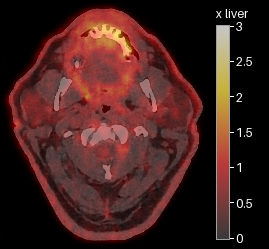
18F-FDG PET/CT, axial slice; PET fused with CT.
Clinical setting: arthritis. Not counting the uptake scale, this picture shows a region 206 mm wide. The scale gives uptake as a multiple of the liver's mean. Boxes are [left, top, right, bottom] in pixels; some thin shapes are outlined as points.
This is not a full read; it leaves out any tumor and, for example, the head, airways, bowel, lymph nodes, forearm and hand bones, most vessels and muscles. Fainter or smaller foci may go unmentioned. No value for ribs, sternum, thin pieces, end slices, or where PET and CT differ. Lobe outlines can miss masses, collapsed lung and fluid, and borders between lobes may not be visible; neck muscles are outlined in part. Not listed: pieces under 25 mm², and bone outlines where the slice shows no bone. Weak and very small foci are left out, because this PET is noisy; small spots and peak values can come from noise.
Level of the upper cervical spine.
The cervical vertebrae (parts of two levels) are at [116, 126, 126, 141] and [136, 126, 146, 135] and [86, 126, 118, 147] and [81, 129, 88, 141] and [99, 162, 111, 179].
There is a focus of increased uptake at the level of the upper neck, over 4 cm in front of the spine, near the midline (up to 2.1 x liver), at [86, 22, 132, 57].